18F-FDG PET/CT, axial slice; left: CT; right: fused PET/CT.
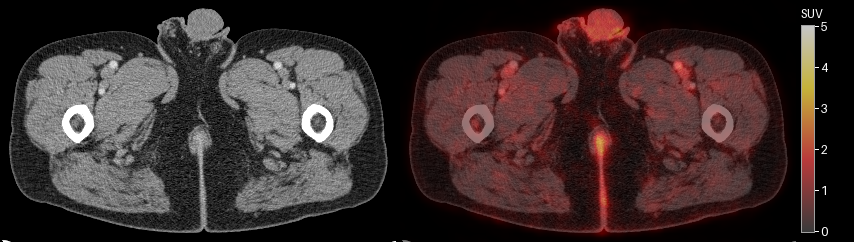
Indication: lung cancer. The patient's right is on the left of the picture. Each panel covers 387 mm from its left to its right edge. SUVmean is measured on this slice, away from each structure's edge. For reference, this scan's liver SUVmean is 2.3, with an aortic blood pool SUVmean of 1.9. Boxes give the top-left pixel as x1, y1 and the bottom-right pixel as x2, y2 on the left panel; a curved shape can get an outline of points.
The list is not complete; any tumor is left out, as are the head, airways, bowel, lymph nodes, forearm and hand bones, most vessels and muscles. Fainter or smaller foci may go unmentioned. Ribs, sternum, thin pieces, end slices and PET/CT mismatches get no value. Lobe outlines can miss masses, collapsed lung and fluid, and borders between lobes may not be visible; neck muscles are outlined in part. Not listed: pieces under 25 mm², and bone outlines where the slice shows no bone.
Upper thighs.
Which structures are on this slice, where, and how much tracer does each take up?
Left gluteus maximus x1=240 y1=156 x2=346 y2=210: SUVmean about 0.5. Right gluteus maximus x1=55 y1=157 x2=165 y2=210: SUVmean about 0.6. The left femur is at x1=301 y1=104 x2=332 y2=141, SUVmean about 0.7. Right femur x1=62 y1=104 x2=93 y2=142: SUVmean about 0.7.